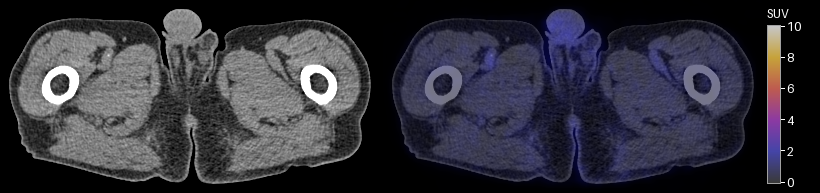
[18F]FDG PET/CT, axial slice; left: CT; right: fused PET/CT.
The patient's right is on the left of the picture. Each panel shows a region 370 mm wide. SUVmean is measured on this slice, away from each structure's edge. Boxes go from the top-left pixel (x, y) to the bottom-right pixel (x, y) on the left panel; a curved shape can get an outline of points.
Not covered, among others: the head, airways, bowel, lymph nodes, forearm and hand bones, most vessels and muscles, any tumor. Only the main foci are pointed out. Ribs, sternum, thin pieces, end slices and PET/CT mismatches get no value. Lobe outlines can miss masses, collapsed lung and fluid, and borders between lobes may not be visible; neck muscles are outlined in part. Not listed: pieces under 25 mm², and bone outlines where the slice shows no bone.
Level of the upper thighs, below the pelvic bones.
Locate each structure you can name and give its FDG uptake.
Outlined structures:
Left gluteus maximus: (237, 115) to (329, 167); SUVmean 0.5
Right gluteus maximus: (54, 118) to (153, 167); SUVmean 0.5
Left femur: (300, 64) to (336, 104); SUVmean 0.5
Right femur: (42, 65) to (78, 104); SUVmean 0.5